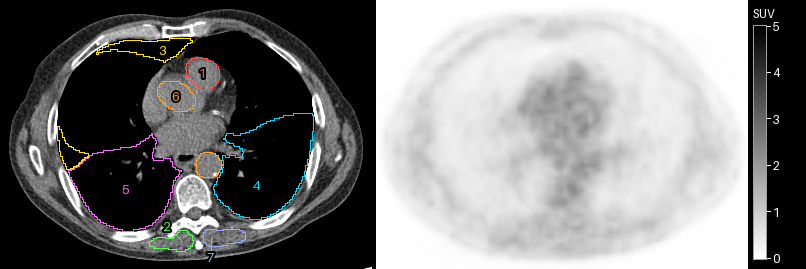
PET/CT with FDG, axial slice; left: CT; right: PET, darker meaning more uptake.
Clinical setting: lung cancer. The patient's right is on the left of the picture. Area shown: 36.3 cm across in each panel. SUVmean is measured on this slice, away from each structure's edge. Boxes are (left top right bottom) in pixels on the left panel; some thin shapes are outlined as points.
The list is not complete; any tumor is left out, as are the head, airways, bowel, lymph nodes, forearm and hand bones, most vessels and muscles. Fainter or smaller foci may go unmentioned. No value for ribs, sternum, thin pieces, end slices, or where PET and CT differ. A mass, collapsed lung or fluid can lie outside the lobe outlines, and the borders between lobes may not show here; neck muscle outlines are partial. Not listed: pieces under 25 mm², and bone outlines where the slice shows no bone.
Thoracic level.
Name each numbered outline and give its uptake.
1: right ventricle, SUVmean about 1.5
2: right deep back muscles, SUVmean about 1.1
3: right upper lobe
4: left lower lobe, SUVmean about 0.6
5: right lower lobe, SUVmean about 0.7
6: aorta, SUVmean about 1.9
7: left deep back muscles, SUVmean about 1.1
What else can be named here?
Right middle lobe: (59 50 162 154); SUVmean about 0.5
Left upper lobe: (186 32 312 134); SUVmean about 0.4
Myocardium: (223 98 228 105)
Left atrium: (160 113 219 151); SUVmean about 1.8
Right atrium: (139 77 162 122); SUVmean about 1.5
Right scapula: (30 147 42 172)
Sternum: (160 25 195 37)
Vertebrae (parts of two levels): (176 175 210 213) and (163 217 218 237) and (196 240 201 248); SUVmean about 1.8
Right ribs: (72 36 107 68) and (48 106 56 143) and outline 60,169 67,173 68,179 78,195 82,216 72,205 63,188 60,180 and (114 230 150 240)
Left ribs: (268 43 301 69) and (313 95 324 126) and (305 146 319 189) and (249 210 290 228)